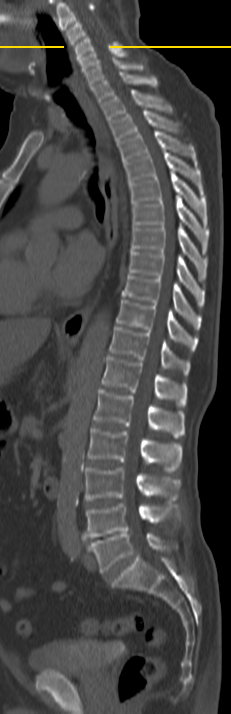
Sagittal CT along the spine; the yellow line, broken over the vertebra, marks the level of the next picture.
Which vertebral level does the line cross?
Level: C4.
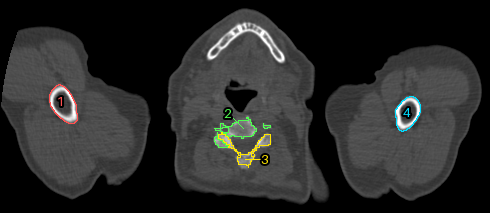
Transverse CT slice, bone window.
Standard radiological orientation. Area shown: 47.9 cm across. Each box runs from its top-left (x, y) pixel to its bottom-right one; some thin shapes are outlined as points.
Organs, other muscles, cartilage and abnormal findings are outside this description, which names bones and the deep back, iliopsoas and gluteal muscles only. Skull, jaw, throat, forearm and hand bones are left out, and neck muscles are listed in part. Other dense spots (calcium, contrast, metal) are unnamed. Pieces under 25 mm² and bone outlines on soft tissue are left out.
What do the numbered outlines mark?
1: right humerus
2: C4 vertebra
3: C5 vertebra
4: left humerus